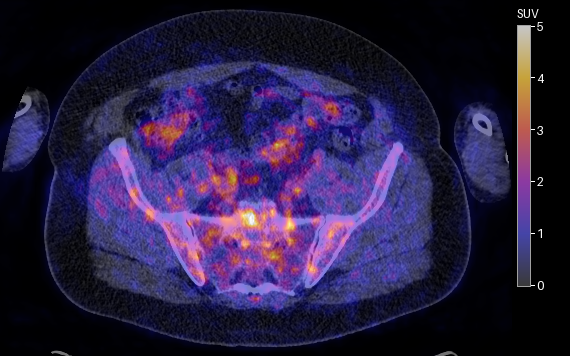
18F-FDG PET/CT, axial view; fused image.
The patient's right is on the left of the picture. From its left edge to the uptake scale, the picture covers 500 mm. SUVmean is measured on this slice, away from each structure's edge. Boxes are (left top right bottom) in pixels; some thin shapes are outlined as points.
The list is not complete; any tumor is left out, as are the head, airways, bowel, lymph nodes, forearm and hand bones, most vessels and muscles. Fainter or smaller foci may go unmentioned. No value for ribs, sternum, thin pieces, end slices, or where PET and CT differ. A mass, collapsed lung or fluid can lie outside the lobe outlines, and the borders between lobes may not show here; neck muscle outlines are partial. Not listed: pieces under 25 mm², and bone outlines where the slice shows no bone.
Pelvic level.
The left iliac artery is at (314 148 323 160). Right iliac artery: (226 167 236 177). The left iliac vein is at (291 179 305 197). The right iliac vein is at (214 176 230 194), SUVmean 2.4. Left deep back muscles at (268 296 282 304). The right deep back muscles are at (223 292 248 304). Left gluteus maximus (315 253 427 301): SUVmean 0.7. Right gluteus maximus, (89 252 194 303), SUVmean 0.4. Left gluteus medius, (340 164 430 264), SUVmean 0.7. The right gluteus medius is at (87 167 171 263), SUVmean 0.9. Left gluteus minimus outline 403,155 410,159 410,167 396,203 387,215 366,223 385,201 395,164: SUVmean 0.8. Right gluteus minimus, outline 107,159 116,164 126,192 146,218 127,211 118,201 107,174, SUVmean 1.6. The left iliopsoas is at (304 147 390 214), SUVmean 1.1. Right iliopsoas (132 153 213 211): SUVmean 1.3. Left ilium, outline 397,142 402,145 402,151 394,164 384,200 373,215 354,228 327,271 308,288 304,281 323,219 328,215 354,212 365,203, SUVmean 1.9. Right ilium, outline 117,138 125,139 126,152 146,197 167,212 188,213 185,221 190,227 202,268 202,284 195,283 184,271 164,228 146,214 127,191 120,165 109,151 109,145, SUVmean 1.9. The sacrum is at (188 201 322 295), SUVmean 2.2.